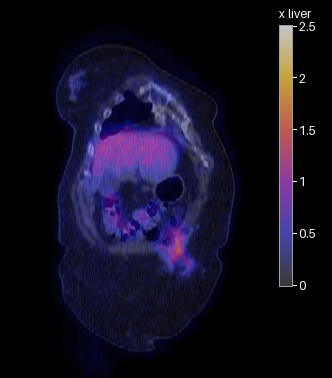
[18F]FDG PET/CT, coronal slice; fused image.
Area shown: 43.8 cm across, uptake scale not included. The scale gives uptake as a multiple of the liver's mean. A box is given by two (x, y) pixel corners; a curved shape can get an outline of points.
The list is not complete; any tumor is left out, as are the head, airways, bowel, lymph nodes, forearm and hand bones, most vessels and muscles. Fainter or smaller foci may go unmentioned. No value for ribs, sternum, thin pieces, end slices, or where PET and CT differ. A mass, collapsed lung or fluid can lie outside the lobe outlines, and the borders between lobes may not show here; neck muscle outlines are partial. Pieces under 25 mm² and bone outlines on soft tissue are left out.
The plane lies in the front part of the trunk.
Gallbladder (99, 172)-(119, 196): about 0.5 x liver. Liver (90, 134)-(178, 193): mean uptake on this slice 0.8 times the whole liver's mean. Middle lobe of the right lung (100, 94)-(149, 136): about 0.2 x liver. Stomach with its contents (151, 175)-(184, 202) and (142, 184)-(149, 193): about 0.2 x liver. Sternum: (148, 81)-(168, 118). Right ribs at (104, 106)-(110, 118) and (95, 125)-(100, 133) and (89, 144)-(92, 155) and (84, 169)-(88, 174).